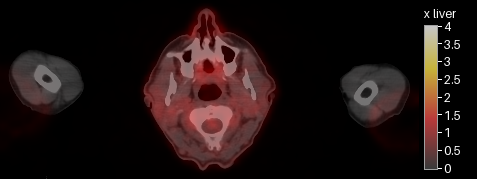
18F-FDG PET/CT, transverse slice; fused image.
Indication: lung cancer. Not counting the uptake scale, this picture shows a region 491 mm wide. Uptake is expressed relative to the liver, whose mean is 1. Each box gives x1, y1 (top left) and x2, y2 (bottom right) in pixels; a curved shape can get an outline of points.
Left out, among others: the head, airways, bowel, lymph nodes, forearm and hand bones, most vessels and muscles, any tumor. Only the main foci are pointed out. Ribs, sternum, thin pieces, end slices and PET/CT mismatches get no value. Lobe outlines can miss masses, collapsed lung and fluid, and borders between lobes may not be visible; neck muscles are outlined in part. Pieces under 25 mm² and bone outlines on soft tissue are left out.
Level of the upper cervical spine.
[{"structure": "left humerus", "location": "x1=355 y1=79 x2=377 y2=104", "uptake": "about 0.0 x liver"}, {"structure": "right humerus", "location": "x1=34 y1=64 x2=59 y2=91", "uptake": "about 0.1 x liver"}, {"structure": "cervical vertebrae (parts of two levels)", "location": "x1=218 y1=106 x2=231 y2=117 and x1=195 y1=106 x2=229 y2=150 and x1=190 y1=109 x2=200 y2=122"}]